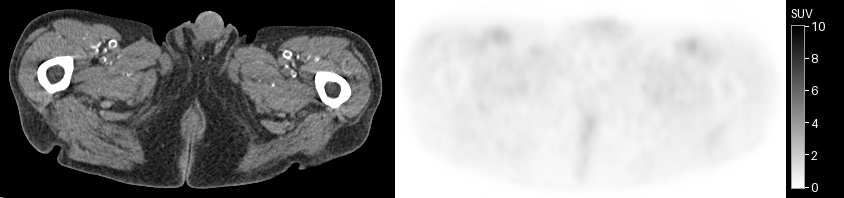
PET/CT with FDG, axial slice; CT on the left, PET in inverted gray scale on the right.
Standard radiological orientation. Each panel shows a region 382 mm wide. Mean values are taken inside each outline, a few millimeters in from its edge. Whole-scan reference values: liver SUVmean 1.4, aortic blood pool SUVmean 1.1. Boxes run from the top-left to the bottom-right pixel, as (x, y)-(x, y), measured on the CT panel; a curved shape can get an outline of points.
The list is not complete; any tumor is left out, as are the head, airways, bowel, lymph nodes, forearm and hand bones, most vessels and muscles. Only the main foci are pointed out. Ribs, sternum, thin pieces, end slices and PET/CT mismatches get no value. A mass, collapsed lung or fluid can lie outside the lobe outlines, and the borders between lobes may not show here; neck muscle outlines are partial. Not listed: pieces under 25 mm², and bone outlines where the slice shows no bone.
Level of the upper thighs, below the pelvic bones.
On this slice:
Left gluteus maximus: (255, 116)-(331, 160); mean SUV 0.8
Right gluteus maximus: (50, 101)-(140, 166); mean SUV 0.7
Left femur: (315, 71)-(350, 108); mean SUV 0.7
Right femur: (37, 56)-(73, 93); mean SUV 0.7